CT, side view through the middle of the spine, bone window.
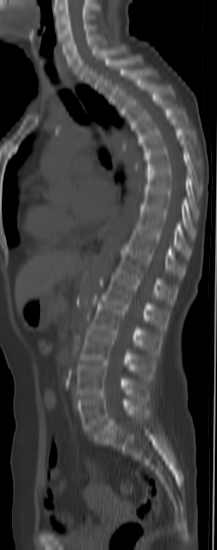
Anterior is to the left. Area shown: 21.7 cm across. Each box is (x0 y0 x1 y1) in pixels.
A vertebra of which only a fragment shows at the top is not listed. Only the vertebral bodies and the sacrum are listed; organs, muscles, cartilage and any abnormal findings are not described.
Vertebral bodies, top to bottom:
- C2: (53 0 67 14) (cut by the top edge)
- C3: (56 13 69 24)
- C4: (57 25 71 39)
- C5: (62 40 74 50)
- C6: (69 50 78 59)
- C7: (74 64 87 74)
- T1: (86 73 101 84)
- T2: (99 83 115 96)
- T3: (115 93 132 109)
- T4: (126 105 144 121)
- T5: (136 119 156 136)
- T6: (143 135 163 154)
- T7: (147 155 169 170)
- T8: (148 175 170 189)
- T9: (143 190 169 209)
- T10: (138 214 164 234)
- T11: (129 235 155 254)
- T12: (118 255 147 279)
- L1: (107 280 135 305)
- L2: (93 308 122 330)
- L3: (82 335 113 359)
- L4: (77 365 106 394)
- L5: (79 400 106 426)
- Sacrum and coccyx: (94 420 188 539)